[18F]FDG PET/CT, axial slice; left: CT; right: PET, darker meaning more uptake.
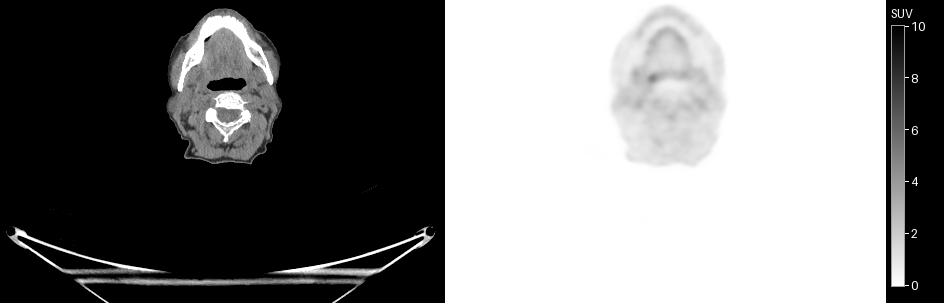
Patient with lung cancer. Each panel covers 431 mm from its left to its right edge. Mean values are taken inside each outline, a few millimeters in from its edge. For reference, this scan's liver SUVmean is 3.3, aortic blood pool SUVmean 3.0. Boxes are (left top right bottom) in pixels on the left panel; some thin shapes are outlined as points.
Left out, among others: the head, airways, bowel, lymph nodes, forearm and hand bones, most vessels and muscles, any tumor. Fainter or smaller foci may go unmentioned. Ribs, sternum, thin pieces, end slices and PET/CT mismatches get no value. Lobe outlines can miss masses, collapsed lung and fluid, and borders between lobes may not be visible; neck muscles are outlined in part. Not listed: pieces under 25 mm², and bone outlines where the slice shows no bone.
Level of the upper cervical spine.
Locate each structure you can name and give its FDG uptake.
Cervical vertebrae (parts of two levels): (216 93 244 109) and (207 109 215 118) and (242 111 249 117) and outline 213,115 225,125 236,122 242,116 248,120 234,129 224,140 224,135 207,119